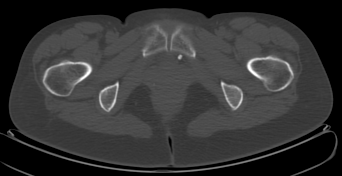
CT, axial slice, bone window.
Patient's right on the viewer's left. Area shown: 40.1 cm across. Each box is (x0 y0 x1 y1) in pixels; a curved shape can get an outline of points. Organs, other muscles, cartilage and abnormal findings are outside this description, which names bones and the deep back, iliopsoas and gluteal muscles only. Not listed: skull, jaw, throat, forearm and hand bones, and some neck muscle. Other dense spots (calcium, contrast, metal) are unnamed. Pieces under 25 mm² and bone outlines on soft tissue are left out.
The slice passes through the pelvis.
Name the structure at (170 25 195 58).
Left pubic bone.
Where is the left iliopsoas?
At (236 35 258 53).
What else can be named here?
Right iliopsoas: (75 40 98 57)
Right pubic bone: (141 24 167 57)
Left gluteus maximus: (189 94 293 137)
Right femur: (43 60 92 96)
Left ischium: (221 81 242 110)
Right gluteus maximus: (48 100 150 137)
Left femur: (246 55 293 91)
Right ischium: (99 82 118 111)